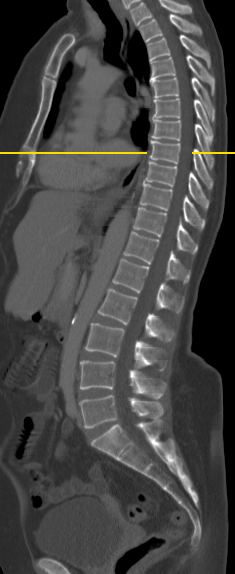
The yellow line on this side view shows where the following axial slice lies.
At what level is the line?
The slice is at T8.
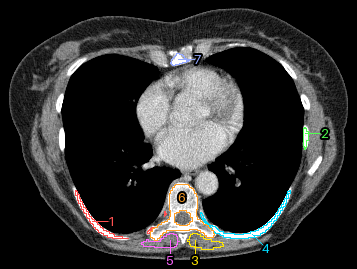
Axial CT, soft-tissue window.
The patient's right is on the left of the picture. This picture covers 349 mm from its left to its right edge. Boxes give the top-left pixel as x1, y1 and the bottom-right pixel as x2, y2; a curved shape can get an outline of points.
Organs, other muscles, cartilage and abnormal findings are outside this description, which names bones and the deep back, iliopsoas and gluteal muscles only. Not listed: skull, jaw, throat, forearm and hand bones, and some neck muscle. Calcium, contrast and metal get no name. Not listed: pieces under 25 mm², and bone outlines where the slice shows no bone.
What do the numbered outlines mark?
1: right rib 8
2: left rib 7
3: left paraspinal muscles
4: left rib 8
5: right paraspinal muscles
6: T8
7: sternum
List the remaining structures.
Part of T7: x1=178 y1=234 x2=186 y2=243
Left rib 5: x1=281 y1=62 x2=296 y2=78
Left rib 6: x1=301 y1=96 x2=308 y2=109
Right rib 5: x1=67 y1=59 x2=85 y2=75
Right rib 6: x1=57 y1=94 x2=63 y2=112
Right rib 7: x1=60 y1=128 x2=65 y2=150
Left scapula: x1=310 y1=157 x2=320 y2=172